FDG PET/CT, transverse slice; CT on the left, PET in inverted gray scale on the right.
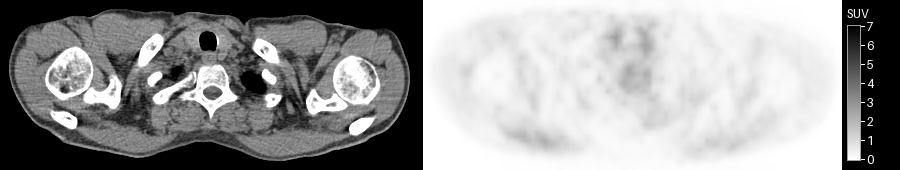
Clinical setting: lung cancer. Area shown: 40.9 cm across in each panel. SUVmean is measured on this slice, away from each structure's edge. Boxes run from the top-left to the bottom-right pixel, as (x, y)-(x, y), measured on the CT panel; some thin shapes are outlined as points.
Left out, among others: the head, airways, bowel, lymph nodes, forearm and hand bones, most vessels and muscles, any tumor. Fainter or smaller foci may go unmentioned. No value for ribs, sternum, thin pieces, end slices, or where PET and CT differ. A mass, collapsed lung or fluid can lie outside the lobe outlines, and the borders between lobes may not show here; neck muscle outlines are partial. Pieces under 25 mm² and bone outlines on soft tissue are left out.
The slice passes through the thoracic inlet.
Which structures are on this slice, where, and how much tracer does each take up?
Outlined structures:
- Left upper lobe: (244, 74)-(261, 90)
- Left thyroid lobe: (209, 26)-(232, 58); SUVmean about 2.1
- Right thyroid lobe: (185, 26)-(208, 50); SUVmean about 2.3
- Left deep back muscles: (216, 103)-(245, 129); SUVmean about 1.1
- Right deep back muscles: (173, 102)-(205, 127); SUVmean about 0.4
- Left clavicle: (253, 39)-(281, 67); SUVmean about 0.4
- Right clavicle: (137, 34)-(163, 71); SUVmean about 0.3
- Left humerus: (333, 56)-(379, 104); SUVmean about 0.2
- Right humerus: (45, 47)-(92, 99); SUVmean about 0.2
- Left scapula: (306, 89)-(349, 114) and (349, 117)-(373, 134); SUVmean about 0.6
- Right scapula: (80, 78)-(120, 109) and (52, 111)-(76, 128); SUVmean about 0.8
- Vertebra: (178, 65)-(237, 115); SUVmean about 1.5
- Right ribs: (149, 73)-(161, 86) and (153, 82)-(184, 102)
- Left ribs: (262, 70)-(275, 84) and (266, 94)-(280, 106)